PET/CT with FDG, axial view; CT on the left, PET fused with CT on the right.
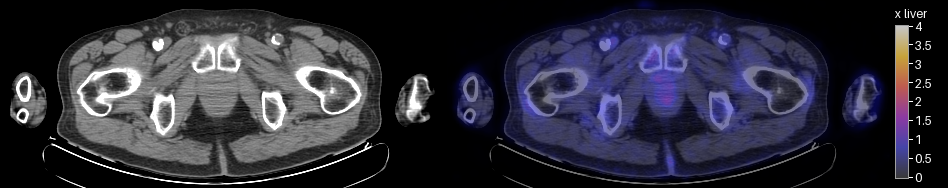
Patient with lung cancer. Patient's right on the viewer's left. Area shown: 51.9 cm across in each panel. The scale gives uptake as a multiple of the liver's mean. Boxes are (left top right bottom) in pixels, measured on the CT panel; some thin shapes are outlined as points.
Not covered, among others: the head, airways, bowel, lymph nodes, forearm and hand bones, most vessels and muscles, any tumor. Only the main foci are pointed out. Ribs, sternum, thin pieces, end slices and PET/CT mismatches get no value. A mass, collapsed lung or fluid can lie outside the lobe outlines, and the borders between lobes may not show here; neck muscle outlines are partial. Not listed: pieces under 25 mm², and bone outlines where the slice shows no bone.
The slice passes through the pelvis.
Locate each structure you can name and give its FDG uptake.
The left femoral artery is at (272 34 282 44). Right femoral artery at (153 39 162 49). Right femoral vein at (164 38 170 44). Left gluteus maximus, (234 116 355 162), about 0.2 x liver. The right gluteus maximus is at (79 117 207 163), about 0.3 x liver. The left iliopsoas muscle is at (290 38 321 60), about 0.4 x liver. Right iliopsoas muscle (118 43 147 62): about 0.4 x liver. The left ischium is at (262 91 285 129), about 0.6 x liver. The left pubis is at (217 37 239 72), about 0.7 x liver. The right ischium is at (150 94 174 135), about 0.6 x liver. The right pubis is at (192 43 214 72), about 0.9 x liver. The left femur is at (295 65 360 114), about 0.2 x liver. Right femur (77 66 141 116): about 0.2 x liver.